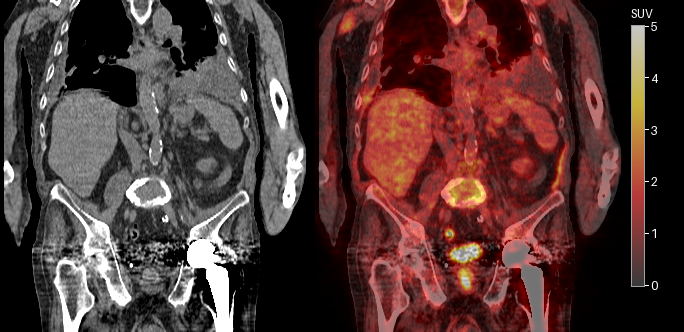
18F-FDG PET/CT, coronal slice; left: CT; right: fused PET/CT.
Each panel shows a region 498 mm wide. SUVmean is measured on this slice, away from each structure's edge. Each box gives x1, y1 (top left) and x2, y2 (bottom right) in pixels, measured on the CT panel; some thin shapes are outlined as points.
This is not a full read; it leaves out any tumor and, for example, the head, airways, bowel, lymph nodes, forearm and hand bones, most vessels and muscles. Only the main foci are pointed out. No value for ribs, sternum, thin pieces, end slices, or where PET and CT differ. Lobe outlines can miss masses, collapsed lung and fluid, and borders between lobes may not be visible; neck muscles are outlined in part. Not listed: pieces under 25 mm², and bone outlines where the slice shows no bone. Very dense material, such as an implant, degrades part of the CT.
The plane lies in the middle of the trunk.
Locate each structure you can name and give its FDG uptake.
Outlined structures:
Left adrenal gland: x1=171 y1=124 x2=183 y2=138
Right adrenal gland: x1=122 y1=113 x2=128 y2=127
Urinary bladder: x1=138 y1=264 x2=148 y2=269
Left kidney: x1=195 y1=156 x2=215 y2=173
Liver: x1=48 y1=94 x2=118 y2=196; SUVmean about 2.1
Left lower lobe: x1=182 y1=30 x2=213 y2=68 and x1=171 y1=51 x2=178 y2=61; SUVmean about 0.5
Right lower lobe: x1=65 y1=24 x2=135 y2=106 and x1=110 y1=60 x2=112 y2=63; SUVmean about 0.6
Left upper lobe: x1=160 y1=0 x2=216 y2=44 and x1=173 y1=49 x2=178 y2=53; SUVmean about 0.5
Right upper lobe: x1=66 y1=0 x2=129 y2=50; SUVmean about 0.6
Pancreas: x1=198 y1=135 x2=208 y2=142
Spleen: x1=187 y1=96 x2=242 y2=147; SUVmean about 1.8
Stomach: x1=169 y1=105 x2=193 y2=125; SUVmean about 1.9
Left atrium: x1=132 y1=56 x2=154 y2=68
Aorta: x1=138 y1=73 x2=161 y2=164 and x1=152 y1=8 x2=170 y2=40; SUVmean about 1.5
Left iliac artery: x1=179 y1=212 x2=184 y2=222
Left iliac vein: x1=163 y1=203 x2=177 y2=226; SUVmean about 1.6
Right iliac vein: x1=124 y1=208 x2=128 y2=213
Inferior vena cava: x1=118 y1=128 x2=142 y2=168; SUVmean about 1.4
Portal and splenic vein: x1=194 y1=129 x2=205 y2=134
Pulmonary artery: x1=167 y1=26 x2=179 y2=38
Left gluteus medius: x1=235 y1=208 x2=250 y2=243; SUVmean about 0.8
Right gluteus medius: x1=45 y1=203 x2=69 y2=265; SUVmean about 0.9
Left gluteus minimus: x1=220 y1=214 x2=234 y2=245; SUVmean about 0.7
Right gluteus minimus: x1=65 y1=208 x2=85 y2=256; SUVmean about 0.8
Left iliopsoas: outline 179,182 183,186 184,194 200,208 219,203 232,193 234,196 225,207 211,217 204,218 196,224 190,224 181,207; SUVmean about 1.0
Right iliopsoas: outline 121,169 128,171 128,185 109,220 100,220 77,205 75,197 80,201 87,201 99,208 103,208 105,205 104,191 110,176; SUVmean about 1.4
Left hip bone: outline 240,189 246,191 248,202 239,205 220,223 217,229 217,237 220,240 219,245 214,245 213,250 201,248 198,251 195,260 189,266 191,270 190,277 192,278 189,297 184,303 173,305 168,296 173,290 179,275 185,244 190,237 190,229 225,208; SUVmean about 1.2
Right ilium, acetabulum and ischium: outline 59,182 69,191 72,200 77,206 94,218 106,223 109,243 114,251 119,275 126,292 130,296 130,299 123,305 119,305 110,297 105,279 96,271 95,264 88,258 84,250 87,234 82,219 58,198 51,198 51,189 54,184; SUVmean about 1.2
Sacrum: x1=134 y1=199 x2=162 y2=207
Left femur: x1=187 y1=244 x2=232 y2=331; SUVmean about 0.2
Right femur: x1=54 y1=255 x2=95 y2=331; SUVmean about 0.9
Left humerus: x1=270 y1=79 x2=287 y2=128 and x1=287 y1=148 x2=302 y2=164; SUVmean about 1.0
Right humerus: x1=3 y1=161 x2=12 y2=187; SUVmean about 0.6
Right scapula: x1=50 y1=0 x2=60 y2=5
Vertebrae (parts of four levels): x1=130 y1=0 x2=151 y2=12 and x1=130 y1=9 x2=149 y2=23 and x1=136 y1=178 x2=146 y2=181 and x1=127 y1=182 x2=170 y2=200; SUVmean about 2.5
Right ribs: x1=70 y1=0 x2=79 y2=10 and x1=61 y1=23 x2=67 y2=35 and x1=54 y1=41 x2=61 y2=55 and x1=46 y1=64 x2=52 y2=82 and x1=40 y1=94 x2=45 y2=108 and x1=40 y1=124 x2=43 y2=136
Left ribs: x1=206 y1=0 x2=211 y2=3 and x1=214 y1=13 x2=220 y2=23 and x1=220 y1=34 x2=225 y2=44 and x1=228 y1=58 x2=236 y2=72 and x1=241 y1=88 x2=246 y2=102 and x1=244 y1=118 x2=248 y2=127
A focus of increased uptake lies at the level of the chest, 17 cm right of the midline, at x1=30 y1=24 x2=34 y2=27; peak SUV 3.0 in this picture.
There is also increased uptake at x1=132 y1=233 x2=136 y2=235 (peak over SUV 5, where the scale ends), outside the named organs. Uptake is also increased at x1=136 y1=246 x2=162 y2=262 and x1=146 y1=274 x2=154 y2=286 (brightest of these: peak over SUV 5, where the scale ends).